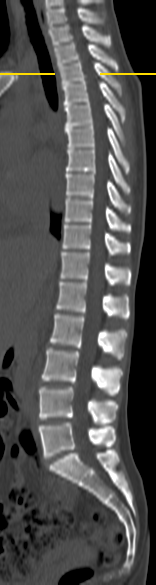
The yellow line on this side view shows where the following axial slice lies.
The line crosses the T4 vertebral body.
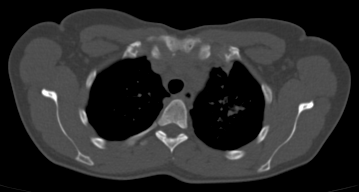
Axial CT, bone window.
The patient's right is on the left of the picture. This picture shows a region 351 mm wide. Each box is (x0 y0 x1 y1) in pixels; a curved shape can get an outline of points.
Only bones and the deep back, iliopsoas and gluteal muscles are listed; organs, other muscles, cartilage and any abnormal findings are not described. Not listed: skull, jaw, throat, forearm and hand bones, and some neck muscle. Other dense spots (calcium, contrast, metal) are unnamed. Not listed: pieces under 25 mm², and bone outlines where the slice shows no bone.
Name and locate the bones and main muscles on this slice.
The T4 vertebra is at (158 100 186 128) and (155 134 188 151). Left 1st rib at (223 47 241 62). Left 2nd rib at (262 84 272 103). Left 3rd rib: (257 126 269 143). Left 4th rib: (225 150 242 159). Right 1st rib at (122 41 140 57). Right 2nd rib at (86 70 95 88). The right 3rd rib is at (80 110 87 125). Right 4th rib at (91 138 104 148). Right 5th rib at (125 121 157 144). Sternum: (161 35 199 54). Left clavicle at (195 44 212 58). Right clavicle at (151 45 166 58). Left scapula: outline 310,100 313,102 312,107 299,115 294,132 275,152 269,168 259,170 289,136 299,104. The right scapula is at outline 43,88 56,93 60,122 77,148 91,159 91,164 76,158 75,147 62,131 57,120 55,104 42,94. Left deep back muscles at (176 143 204 165). Right deep back muscles: (136 139 167 162).